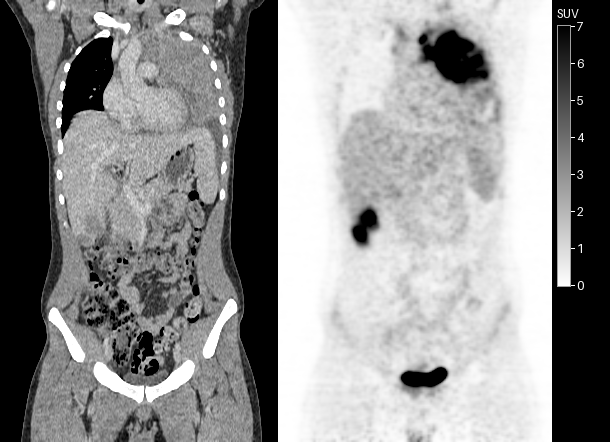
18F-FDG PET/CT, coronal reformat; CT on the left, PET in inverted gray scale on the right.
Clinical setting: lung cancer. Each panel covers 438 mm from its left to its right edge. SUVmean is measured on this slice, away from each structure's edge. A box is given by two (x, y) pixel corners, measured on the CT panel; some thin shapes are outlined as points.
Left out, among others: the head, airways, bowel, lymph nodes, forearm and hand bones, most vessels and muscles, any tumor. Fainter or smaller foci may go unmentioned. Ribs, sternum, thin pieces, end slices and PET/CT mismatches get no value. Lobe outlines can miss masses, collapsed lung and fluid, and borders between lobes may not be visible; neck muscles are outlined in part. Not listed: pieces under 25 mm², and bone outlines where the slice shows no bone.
The plane lies in the middle of the trunk.
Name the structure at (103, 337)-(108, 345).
Right external iliac artery.
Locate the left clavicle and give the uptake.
At (165, 9)-(184, 23); SUVmean 1.6.
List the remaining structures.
Pulmonary artery: (137, 62)-(156, 78); SUVmean 1.8
Right thyroid lobe: (128, 0)-(139, 12)
Right lower lobe: (60, 124)-(66, 136)
Right upper lobe: (67, 37)-(111, 81); SUVmean 0.5
Right humerus: (48, 0)-(54, 10)
Right ilium: outline (52, 307) (57, 309) (59, 316) (66, 324) (75, 342) (80, 346) (83, 354) (81, 360) (74, 359) (62, 331) (48, 319) (49, 311); SUVmean 1.2
Stomach: (161, 146)-(192, 188); SUVmean 1.6
Spleen: (194, 129)-(217, 201); SUVmean 2.4
Left hip bone: outline (187, 360) (193, 363) (193, 370) (188, 379) (178, 387) (158, 394) (151, 402) (148, 402) (145, 394) (146, 386) (156, 386); SUVmean 1.6
Right atrium: (102, 79)-(134, 126); SUVmean 1.4
Right clavicle: outline (98, 11) (105, 13) (118, 24) (128, 24) (126, 33) (118, 25) (100, 25) (97, 23) (94, 17); SUVmean 1.0
Left ventricle: (135, 88)-(180, 124); SUVmean 1.9
Right iliopsoas: (69, 322)-(103, 368) and (71, 380)-(87, 402); SUVmean 0.9
Pancreas: (116, 193)-(139, 235) and (140, 178)-(172, 203) and (180, 182)-(190, 190) and (135, 195)-(138, 198); SUVmean 1.7
Urinary bladder: (124, 371)-(166, 385); peak above SUV 7, the top of the scale
Left gluteus minimus: (217, 324)-(228, 360); SUVmean 0.9
Left ribs: (180, 32)-(191, 40) and (203, 45)-(207, 53) and (211, 62)-(216, 70) and (215, 81)-(219, 87) and (219, 97)-(223, 106) and (220, 114)-(224, 124) and (223, 135)-(226, 145) and (222, 161)-(225, 171) and (219, 189)-(224, 198)
Right acetabulum and pubic bone: outline (96, 361) (103, 363) (109, 371) (126, 384) (141, 386) (141, 402) (137, 402) (134, 398) (126, 396) (118, 390) (110, 389) (98, 381) (93, 372); SUVmean 1.9
Right external iliac vein: (105, 346)-(109, 360)
Right ribs: (95, 30)-(108, 38) and (76, 47)-(80, 53) and (64, 64)-(69, 72) and (60, 82)-(64, 89) and (57, 101)-(61, 109) and (56, 118)-(61, 126) and (58, 140)-(61, 153) and (57, 170)-(61, 177) and (59, 195)-(62, 203)
Left gluteus medius: (222, 322)-(237, 362); SUVmean 0.7
Left ilium: outline (229, 298) (235, 302) (235, 312) (223, 322) (221, 329) (218, 331) (212, 355) (204, 357) (203, 348) (205, 343) (215, 329) (219, 315); SUVmean 1.5
Right middle lobe: (62, 79)-(108, 123); SUVmean 0.5
Myocardium: outline (151, 86) (170, 86) (181, 94) (188, 109) (188, 115) (185, 123) (179, 128) (163, 132) (162, 130) (145, 128) (140, 124) (137, 117) (137, 107) (143, 117) (154, 125) (172, 125) (176, 124) (180, 119) (181, 107) (176, 97) (170, 93) (150, 91) (148, 88); SUVmean 1.9
Left thyroid lobe: (140, 0)-(151, 12)
Liver: (62, 120)-(197, 241); SUVmean 2.1
Portal and splenic vein: outline (121, 184) (129, 185) (140, 204) (149, 202) (150, 205) (142, 207) (139, 211) (133, 209) (126, 193) (121, 188) and (121, 155)-(132, 160); SUVmean 1.6
Left external iliac vein: (173, 346)-(181, 362)
Left external iliac artery: (175, 343)-(180, 349)
Left iliopsoas: (181, 311)-(219, 400); SUVmean 0.9
Right gluteus minimus: (54, 328)-(67, 360); SUVmean 0.7
Aorta: (118, 43)-(144, 95); SUVmean 1.6
Increased uptake in the chest, left of the midline covers (138, 22)-(214, 104) (peak above SUV 7, the top of the scale). Focal uptake in the chest, right of the midline, next to the right clavicle, at (119, 28)-(128, 40): peak SUV 3.8 in this picture. There is a focus of increased uptake in the chest, left of the midline, next to a left rib (peak SUV 3.4 in this picture), at (216, 101)-(220, 119).
There is also increased uptake at (73, 206)-(100, 244) (peak above SUV 7, the top of the scale).